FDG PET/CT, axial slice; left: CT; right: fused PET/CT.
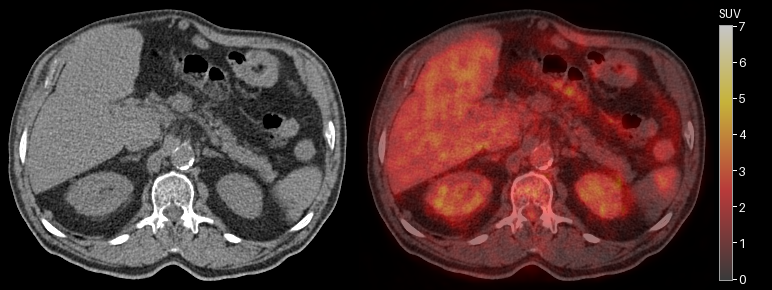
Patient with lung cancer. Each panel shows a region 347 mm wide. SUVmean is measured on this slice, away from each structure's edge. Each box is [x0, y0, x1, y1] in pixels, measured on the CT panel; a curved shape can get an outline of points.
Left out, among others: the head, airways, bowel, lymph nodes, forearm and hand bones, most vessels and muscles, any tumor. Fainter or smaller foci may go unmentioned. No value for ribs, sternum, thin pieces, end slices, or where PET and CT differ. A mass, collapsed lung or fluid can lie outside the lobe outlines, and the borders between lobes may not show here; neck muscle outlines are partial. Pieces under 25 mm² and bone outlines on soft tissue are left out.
The slice passes through the abdomen.
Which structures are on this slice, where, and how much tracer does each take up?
[{"structure": "left adrenal gland", "location": "[203, 147, 222, 157]"}, {"structure": "right adrenal gland", "location": "[120, 153, 141, 161]"}, {"structure": "left kidney", "location": "[217, 173, 262, 218]", "uptake": "SUVmean 2.9"}, {"structure": "right kidney", "location": "[68, 172, 133, 215]", "uptake": "SUVmean 2.8"}, {"structure": "liver", "location": "[26, 28, 159, 192]", "uptake": "SUVmean 2.6"}, {"structure": "pancreas", "location": "outline 216,119 230,130 237,144 267,158 275,172 272,180 266,180 258,169 240,163 223,151 219,136 214,132 219,127 213,124 and [166, 93, 192, 112] and [203, 104, 212, 117]", "uptake": "SUVmean 1.5"}, {"structure": "spleen", "location": "[274, 167, 321, 220]", "uptake": "SUVmean 1.9"}, {"structure": "aorta", "location": "[171, 145, 193, 167]", "uptake": "SUVmean 2.3"}, {"structure": "inferior vena cava", "location": "[126, 128, 156, 149]", "uptake": "SUVmean 2.6"}, {"structure": "portal and splenic vein", "location": "[113, 99, 159, 120] and [188, 113, 218, 144]", "uptake": "SUVmean 2.2"}, {"structure": "left deep back muscles", "location": "[182, 227, 253, 264]", "uptake": "SUVmean 0.8"}, {"structure": "right deep back muscles", "location": "[96, 230, 168, 263]", "uptake": "SUVmean 1.0"}, {"structure": "left psoas", "location": "[200, 185, 205, 200]"}, {"structure": "right psoas", "location": "[143, 201, 147, 209]"}, {"structure": "vertebra", "location": "[137, 172, 212, 232]", "uptake": "SUVmean 2.4"}, {"structure": "right ribs", "location": "[20, 128, 25, 161] and [42, 219, 62, 235] and [109, 235, 127, 243]"}, {"structure": "left ribs", "location": "[326, 121, 333, 147] and [293, 212, 312, 229] and [225, 235, 239, 241]"}]